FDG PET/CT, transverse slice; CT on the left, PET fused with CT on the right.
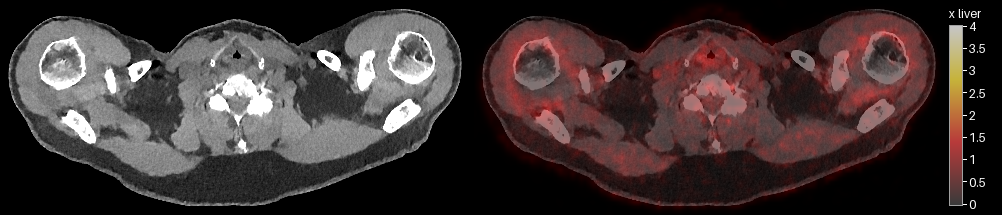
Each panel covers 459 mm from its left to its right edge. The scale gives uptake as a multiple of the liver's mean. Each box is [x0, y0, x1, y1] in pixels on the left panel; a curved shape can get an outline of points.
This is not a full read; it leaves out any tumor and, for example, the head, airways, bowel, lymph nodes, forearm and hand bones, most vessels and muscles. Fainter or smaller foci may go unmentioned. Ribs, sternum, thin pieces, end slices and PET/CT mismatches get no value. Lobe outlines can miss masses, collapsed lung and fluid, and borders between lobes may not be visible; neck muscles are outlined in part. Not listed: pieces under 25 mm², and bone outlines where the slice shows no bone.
Lower neck.
Outlined structures:
Left deep back muscles (part): [246, 118, 274, 146]; mean uptake 0.4 times the liver's
Right deep back muscles (part): [201, 116, 231, 146]; mean uptake 0.4 times the liver's
Left clavicle: [314, 48, 338, 68]
Right clavicle: [130, 58, 152, 79]; mean uptake 0.2 times the liver's
Left humerus: [386, 31, 435, 85]; mean uptake 0.2 times the liver's
Right humerus: [38, 35, 86, 91]; mean uptake 0.3 times the liver's
Left scapula: [356, 48, 392, 91] and [382, 101, 416, 134]; mean uptake 0.5 times the liver's
Right scapula: [81, 58, 118, 97] and [68, 112, 97, 145]; mean uptake 0.5 times the liver's
Cervical vertebrae (parts of two levels): [213, 75, 267, 97] and outline 262,95 272,103 272,108 269,113 250,113 240,121 241,137 249,153 239,153 236,123 226,111 210,106 208,100 220,98 231,114 241,117; mean uptake 0.8 times the liver's